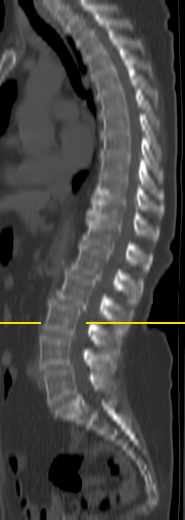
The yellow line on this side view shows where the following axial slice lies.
The slice is at L3.
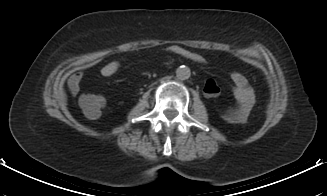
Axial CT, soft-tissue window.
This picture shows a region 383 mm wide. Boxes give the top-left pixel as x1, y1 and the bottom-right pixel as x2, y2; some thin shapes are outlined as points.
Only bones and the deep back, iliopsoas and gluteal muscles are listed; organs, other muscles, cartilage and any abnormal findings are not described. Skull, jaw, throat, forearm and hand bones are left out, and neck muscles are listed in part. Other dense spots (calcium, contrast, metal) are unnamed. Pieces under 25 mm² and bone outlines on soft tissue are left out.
The part of L2 is at x1=164 y1=138 x2=171 y2=154 and x1=156 y1=125 x2=160 y2=130. The L3 vertebra is at outline 168,82 178,83 186,89 187,113 206,126 207,130 190,125 185,131 180,121 168,124 159,119 155,123 155,129 148,119 132,121 153,110 158,88. The left deep back muscles are at x1=174 y1=130 x2=215 y2=160. Right deep back muscles: x1=119 y1=125 x2=161 y2=157. The left psoas is at x1=191 y1=92 x2=206 y2=121. The right psoas is at x1=134 y1=92 x2=148 y2=114.